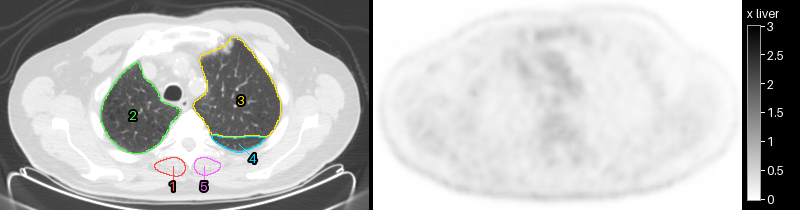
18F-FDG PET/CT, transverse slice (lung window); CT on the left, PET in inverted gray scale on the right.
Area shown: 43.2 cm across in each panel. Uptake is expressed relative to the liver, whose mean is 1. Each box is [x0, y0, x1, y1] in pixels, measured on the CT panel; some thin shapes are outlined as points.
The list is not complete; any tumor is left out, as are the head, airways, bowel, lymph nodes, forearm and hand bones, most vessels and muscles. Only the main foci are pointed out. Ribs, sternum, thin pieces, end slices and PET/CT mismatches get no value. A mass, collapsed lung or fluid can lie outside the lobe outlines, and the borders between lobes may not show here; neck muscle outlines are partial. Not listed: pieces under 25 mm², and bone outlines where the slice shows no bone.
Thoracic level.
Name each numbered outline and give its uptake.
1: right deep back muscles, mean uptake 0.3 times the liver's
2: right upper lobe, mean uptake 0.2 times the liver's
3: left upper lobe, mean uptake 0.2 times the liver's
4: left lower lobe
5: left deep back muscles, mean uptake 0.4 times the liver's
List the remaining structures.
Left scapula: outline 310,116 317,117 316,125 302,131 298,144 275,164 268,176 249,177 247,175 269,167 289,151 298,141 304,120
Right scapula: outline 54,118 67,122 72,144 91,162 103,168 118,169 122,177 116,174 100,174 94,179 87,177 90,169 88,162 70,144 67,133 61,128 53,127
Sternum: [158, 26, 211, 50]
Vertebrae (parts of two levels): [175, 110, 202, 130] and outline 199,127 201,141 215,150 217,156 201,154 190,166 175,154 159,156 163,150 175,143 179,133 196,132
Right ribs: [124, 41, 143, 66] and [95, 80, 109, 99] and [92, 114, 102, 137] and [155, 131, 174, 153] and [111, 151, 136, 162]
Left ribs: [257, 52, 272, 72] and [278, 85, 287, 102] and outline 284,119 286,119 286,124 280,137 274,144 266,149 269,145 270,137 and [203, 131, 213, 144]